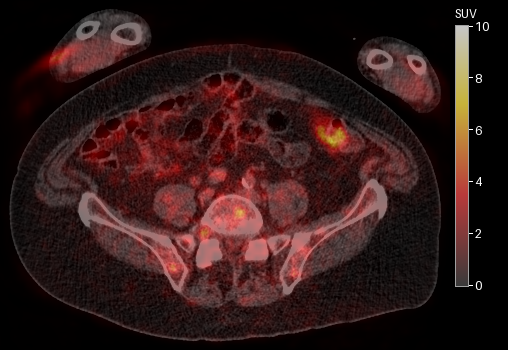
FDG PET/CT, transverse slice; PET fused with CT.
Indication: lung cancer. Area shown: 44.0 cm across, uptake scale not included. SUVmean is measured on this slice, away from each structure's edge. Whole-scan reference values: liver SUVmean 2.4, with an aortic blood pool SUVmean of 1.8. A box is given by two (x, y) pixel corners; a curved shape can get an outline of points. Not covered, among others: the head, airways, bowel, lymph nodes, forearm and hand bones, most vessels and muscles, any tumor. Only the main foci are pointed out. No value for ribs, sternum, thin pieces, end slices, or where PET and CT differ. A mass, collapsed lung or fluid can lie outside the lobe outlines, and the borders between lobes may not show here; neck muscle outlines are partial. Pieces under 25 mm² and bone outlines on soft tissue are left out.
The slice passes through the pelvis.
Structures:
Left iliac artery: (242, 173)-(254, 188)
Right iliac artery: (209, 169)-(225, 183)
Left iliac vein: (239, 187)-(262, 203)
Right iliac vein: (199, 189)-(213, 202)
Left deep back muscles: (239, 267)-(276, 305); SUVmean 1.3
Right deep back muscles: (186, 266)-(228, 305); SUVmean 0.9
Left gluteus medius: (305, 215)-(376, 275); SUVmean 0.7
Right gluteus medius: (92, 226)-(159, 271); SUVmean 1.0
Left psoas: (266, 181)-(305, 220); SUVmean 1.5
Left iliacus: outline (357, 190) (359, 192) (355, 203) (344, 215) (316, 228) (300, 228) (312, 219) (339, 209)
Right psoas: (155, 186)-(194, 222); SUVmean 1.9
Right iliacus: (134, 221)-(153, 228)
Left ilium: outline (371, 178) (384, 189) (387, 198) (384, 214) (379, 217) (378, 212) (372, 212) (323, 238) (305, 258) (298, 282) (288, 294) (283, 294) (280, 270) (295, 233) (311, 232) (339, 221) (356, 205) (363, 187); SUVmean 1.9
Right ilium: outline (88, 190) (123, 223) (170, 239) (187, 269) (181, 291) (171, 285) (155, 253) (137, 238) (104, 223) (91, 222) (88, 226) (83, 223) (78, 215) (78, 203); SUVmean 1.8
Sacrum: (251, 235)-(290, 254) and (175, 233)-(194, 252) and (200, 241)-(211, 249); SUVmean 2.1
Vertebra: (202, 195)-(261, 234) and (205, 246)-(221, 263) and (246, 247)-(262, 259); SUVmean 2.9
Focal uptake in or next to an elbow, forearm or hand, at (52, 53)-(64, 60): peak SUV 4.5 in this picture.
Further areas of uptake in the abdomen or pelvis: (317, 125)-(346, 148); peak SUV 7.5 in this picture.